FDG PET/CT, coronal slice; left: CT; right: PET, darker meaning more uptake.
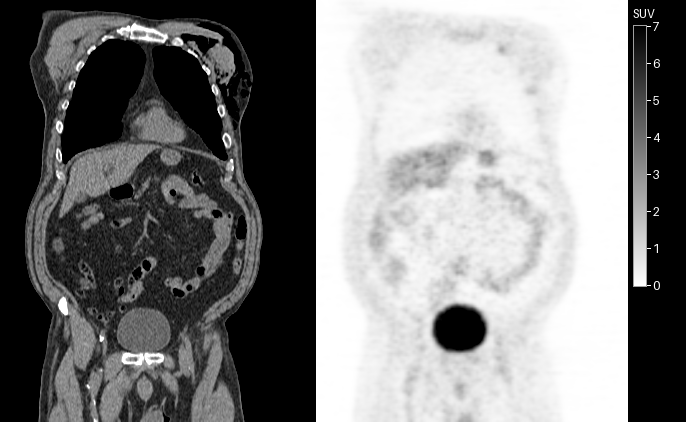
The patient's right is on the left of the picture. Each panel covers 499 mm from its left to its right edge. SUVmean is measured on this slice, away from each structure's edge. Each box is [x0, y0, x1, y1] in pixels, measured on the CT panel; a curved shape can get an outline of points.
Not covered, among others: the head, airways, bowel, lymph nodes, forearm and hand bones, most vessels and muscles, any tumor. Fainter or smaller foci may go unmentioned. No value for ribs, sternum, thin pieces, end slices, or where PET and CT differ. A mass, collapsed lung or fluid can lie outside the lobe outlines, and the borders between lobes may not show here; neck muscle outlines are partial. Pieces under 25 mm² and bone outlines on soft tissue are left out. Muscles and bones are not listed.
The plane lies in the front part of the trunk.
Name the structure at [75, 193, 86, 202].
Gallbladder, SUVmean 1.3.
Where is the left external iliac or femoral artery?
At [185, 336, 193, 368].
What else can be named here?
Right middle lobe: [62, 99, 126, 160]; SUVmean 0.2
Right external iliac or femoral artery: [99, 330, 104, 340]
Right ventricle: [133, 99, 179, 143]; SUVmean 1.0
Pancreas: outline 146,178 150,178 150,181 148,182 148,187 140,193 140,196 138,198 135,198 134,195 136,191 141,188 141,184 145,181 and [153, 176, 158, 181]
Liver: [58, 144, 158, 217]; SUVmean 2.0
Urinary bladder: [117, 311, 169, 352]; peak above SUV 7, the top of the scale
Left femoral vein: [178, 343, 187, 368]; SUVmean 1.4
Stomach: [160, 148, 180, 164] and [121, 186, 132, 194]; SUVmean 2.5
Right external iliac or femoral vein: [102, 338, 107, 352]
Left upper lobe: [153, 47, 226, 158]; SUVmean 0.3
Right upper lobe: [72, 39, 143, 102]; SUVmean 0.3
Myocardium: [174, 122, 187, 140]